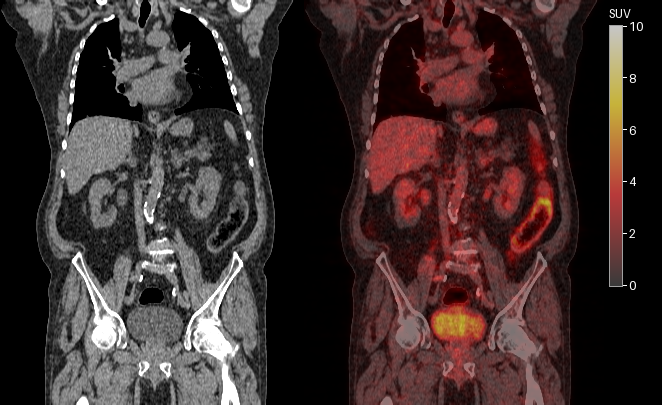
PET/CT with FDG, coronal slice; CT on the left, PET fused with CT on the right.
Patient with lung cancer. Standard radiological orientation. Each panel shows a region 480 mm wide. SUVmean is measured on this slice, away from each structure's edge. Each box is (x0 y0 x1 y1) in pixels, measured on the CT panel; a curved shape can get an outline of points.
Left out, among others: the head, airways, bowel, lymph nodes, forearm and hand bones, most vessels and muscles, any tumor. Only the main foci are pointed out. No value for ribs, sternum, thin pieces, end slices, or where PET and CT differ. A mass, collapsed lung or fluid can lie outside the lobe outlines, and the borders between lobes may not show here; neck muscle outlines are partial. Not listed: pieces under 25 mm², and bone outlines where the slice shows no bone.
The plane lies in the middle of the trunk.
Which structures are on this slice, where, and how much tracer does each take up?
Left adrenal at (171 150 188 168). Right adrenal: (122 148 135 166). The bladder is at (127 307 181 340), SUV up to 7.1 here. Left kidney, (188 167 221 218), mean SUV 2.4, similar to the liver. Right kidney (88 178 116 228): mean SUV 2.1, below the liver. Liver (65 116 138 194): mean SUV 2.7. Lower lobe of the left lung at outline 192,97 199,101 213,103 216,106 206,106 205,108 196,108 195,110 175,113 175,111 187,105 and (229 109 237 113). Lower lobe of the right lung, (70 92 140 126), mean SUV 0.5, well below the liver. The middle lobe of the right lung is at (74 79 122 102), mean SUV 0.6, well below the liver. Upper lobe of the left lung (172 11 235 108): mean SUV 0.6, well below the liver. Upper lobe of the right lung, (75 19 119 89), mean SUV 0.5, well below the liver. Pancreas, (188 142 210 160), mean SUV 1.2, below the liver. Spleen at (224 122 235 140). Stomach with its contents, (169 118 193 136), mean SUV 2.9, similar to the liver. Left lobe of the thyroid: (151 0 157 16). Right lobe of the thyroid: (132 4 139 16). The left atrium is at (133 71 172 102), mean SUV 2.1, below the liver. The aorta is at (144 159 163 222) and (145 32 168 46), mean SUV 2.3, similar to the liver. Left iliac artery: (182 291 189 308). Right iliac artery at (130 274 133 280) and (124 296 128 301). Left iliac vein (166 270 177 286) and (178 292 186 308): mean SUV 1.8, below the liver. Right iliac vein: (133 257 144 280) and (126 294 132 303). IVC: (133 182 144 250). Portal or splenic vein at (184 150 190 153). Pulmonary artery, (117 56 152 80) and (158 51 177 65), mean SUV 1.9, below the liver. Left gluteus medius (235 270 253 331): mean SUV 1.1. Right gluteus medius, (59 274 77 333), mean SUV 0.9. Left gluteus minimus (221 285 236 335): mean SUV 0.9. The right gluteus minimus is at (75 274 90 323), mean SUV 1.0. Left iliopsoas muscle outline 180,240 195,253 202,283 213,281 220,275 225,264 230,262 228,273 223,282 197,308 192,306 182,275 and (218 364 221 372): mean SUV 1.0. Right iliopsoas muscle, (88 255 129 310) and (87 352 97 368), mean SUV 1.2. Left iliac bone and acetabulum, outline 234,251 237,253 242,265 236,275 229,281 217,307 216,316 219,323 215,327 202,327 195,335 192,333 189,337 190,348 187,350 184,346 184,339 192,315 204,305 211,294 225,280 229,273, mean SUV 1.0. Left pubis, (159 362 170 376), mean SUV 1.4. The right iliac bone and acetabulum are at outline 78,251 85,266 85,271 105,305 111,311 114,311 122,321 126,337 124,348 117,346 118,335 114,335 109,329 97,327 94,321 96,313 86,281 72,261, mean SUV 1.0. The right pubis is at (139 360 148 376). Right clavicle at (97 0 105 5). The left femur is at outline 201,326 218,328 232,347 237,345 233,355 226,356 225,363 228,376 234,384 239,404 221,404 223,387 221,362 210,353 204,351 201,346 199,351 196,350 193,344 194,330, mean SUV 0.6. The right femur is at (91 326 115 348) and (76 396 87 404), mean SUV 0.6. Left humerus (232 0 250 12): mean SUV 0.7. The vertebra is at (150 249 172 254) and (143 261 155 265) and (166 264 173 269). The right ribs are at (104 15 113 21) and (90 24 95 33) and (80 39 85 48) and (75 52 79 61) and (72 66 76 74) and (70 81 74 87) and (70 94 72 104) and (67 114 70 125) and (62 139 64 149) and (61 169 63 177). Left ribs: (180 7 189 12) and (198 19 206 25) and (211 30 217 36) and (218 43 222 50) and (222 56 226 65) and (227 71 231 80) and (230 84 235 95) and (236 103 240 113) and (246 131 250 138) and (249 157 252 166).
Increased uptake in or close to the left kidney lies at (206 189 208 192); SUV up to 4.4 here.
There is also increased uptake at (224 195 246 218) and (208 236 214 245) (highest among them: SUV up to 7.2 here), outside the named organs.